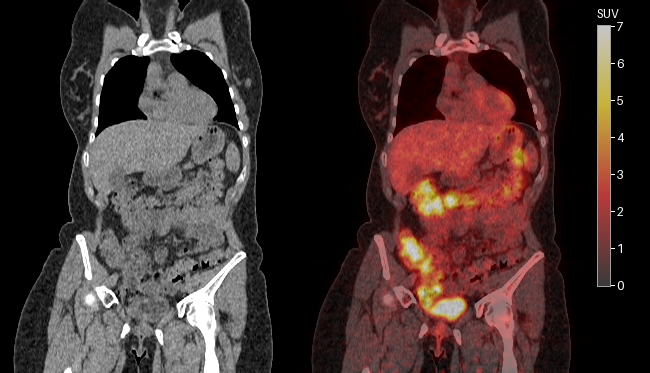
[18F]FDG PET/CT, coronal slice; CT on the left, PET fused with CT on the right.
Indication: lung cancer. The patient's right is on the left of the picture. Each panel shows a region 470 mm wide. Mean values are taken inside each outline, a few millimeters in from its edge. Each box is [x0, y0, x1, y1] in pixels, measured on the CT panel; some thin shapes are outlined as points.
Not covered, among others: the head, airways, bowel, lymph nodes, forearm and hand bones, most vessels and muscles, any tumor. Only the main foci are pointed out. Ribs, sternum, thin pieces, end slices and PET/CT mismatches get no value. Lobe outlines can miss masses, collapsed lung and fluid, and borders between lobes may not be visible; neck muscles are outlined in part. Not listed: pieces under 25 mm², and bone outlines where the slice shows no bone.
The plane lies in the front part of the trunk.
Bladder, [126, 296, 168, 318], peak above the display maximum of SUV 7. Gallbladder, [109, 167, 125, 190], mean SUV 1.9. Liver [88, 120, 203, 196]: mean SUV 2.4. The lower lobe of the left lung is at [231, 122, 237, 126]. Middle lobe of the right lung, [96, 90, 145, 132], mean SUV 0.5. The upper lobe of the left lung is at [170, 51, 235, 121], mean SUV 0.5. Upper lobe of the right lung, [101, 56, 148, 95], mean SUV 0.5. The pancreas is at [182, 161, 193, 170]. Spleen, [225, 142, 239, 171], mean SUV 1.8. Stomach with its contents [191, 126, 224, 162] and [142, 167, 181, 185]: mean SUV 2.1; in or next to it: SUV up to 5.1 here. Heart muscle, [177, 88, 216, 123], mean SUV 2.3. The right atrium is at [138, 84, 158, 113], mean SUV 1.3. The left ventricle is at [187, 94, 211, 119], mean SUV 2.1. The right ventricle is at [154, 82, 188, 123], mean SUV 1.6. The aorta is at [146, 64, 162, 87]. Left iliac artery at [184, 274, 189, 280]. Right iliac artery: [111, 272, 117, 276]. The left external iliac or femoral vein is at [181, 281, 186, 291]. The right external iliac or femoral vein is at [110, 276, 117, 286]. The pulmonary artery is at [168, 73, 184, 81], mean SUV 1.2. Left gluteus medius, [227, 264, 244, 316], mean SUV 0.8. The right gluteus medius is at [58, 257, 71, 284]. Left gluteus minimus [217, 270, 234, 314]: mean SUV 0.7. Right gluteus minimus [73, 246, 81, 276]: mean SUV 0.8. The left iliopsoas muscle is at outline 225,261 228,261 225,267 210,278 202,288 187,290 187,279 190,276 196,272 214,268, mean SUV 0.8. The right iliopsoas muscle is at [90, 255, 108, 284] and [76, 307, 90, 329], mean SUV 0.9. The left iliac bone and acetabulum are at outline 238,251 245,253 245,256 234,263 221,279 212,294 212,305 204,301 196,301 192,305 185,306 183,314 178,316 177,304 191,292 202,289 224,269, mean SUV 1.5. Left ischiopubic ramus at [154, 330, 162, 344]. Right pelvic bone around the acetabulum [95, 285, 117, 306]: mean SUV 1.3. Right iliac bone, [76, 234, 90, 278], mean SUV 1.4. Right ischiopubic ramus: [121, 324, 128, 336]. The left clavicle is at [168, 32, 179, 42]. Right clavicle at [138, 34, 147, 46]. Left femur, [187, 302, 218, 372], mean SUV 1.1. Right femur: [85, 292, 94, 305] and [64, 367, 70, 372]. Sternum at [142, 39, 177, 55]. The right ribs are at [111, 58, 117, 65] and [100, 75, 103, 85] and [96, 96, 99, 104] and [95, 116, 97, 125] and [90, 133, 94, 141] and [84, 152, 87, 164]. Left ribs: [206, 52, 212, 59] and [222, 69, 226, 78] and [229, 88, 233, 98] and [234, 105, 237, 111] and [238, 120, 242, 128] and [243, 137, 247, 145] and [239, 167, 245, 177].
On PET there is increased uptake at [118, 285, 166, 320], in or next to the bladder (peak above the display maximum of SUV 7).
There is increased uptake outside the named organs at [102, 238, 133, 275], [169, 201, 174, 205] and [207, 187, 208, 192] (highest among them: peak above the display maximum of SUV 7). Uptake is also increased at [115, 180, 161, 215] and [217, 156, 224, 164] (highest among them: peak above the display maximum of SUV 7).